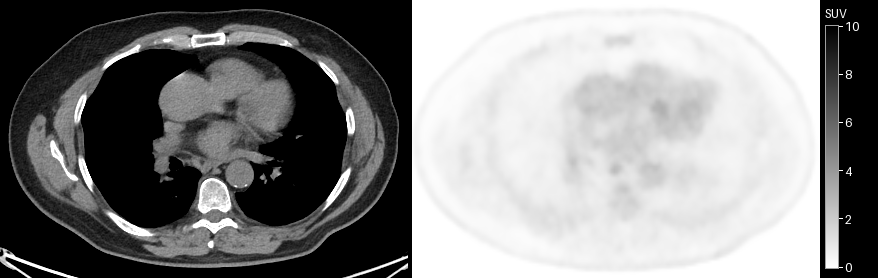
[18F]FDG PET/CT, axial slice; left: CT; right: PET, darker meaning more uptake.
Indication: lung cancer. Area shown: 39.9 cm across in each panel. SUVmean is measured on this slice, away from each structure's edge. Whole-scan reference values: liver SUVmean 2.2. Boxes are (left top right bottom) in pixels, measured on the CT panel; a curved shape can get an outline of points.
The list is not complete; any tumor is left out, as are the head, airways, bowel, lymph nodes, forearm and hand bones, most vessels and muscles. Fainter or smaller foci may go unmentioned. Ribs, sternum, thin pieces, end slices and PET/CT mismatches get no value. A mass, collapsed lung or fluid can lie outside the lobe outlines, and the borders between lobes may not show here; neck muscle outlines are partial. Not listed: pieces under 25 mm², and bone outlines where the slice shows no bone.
Chest.
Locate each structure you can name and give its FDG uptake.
Anatomy and uptake:
- Lower lobe of the left lung: (236 147 340 225); mean SUV 0.9, below the liver
- Lower lobe of the right lung: (110 167 200 226); mean SUV 0.9, below the liver
- Middle lobe of the right lung: (96 80 163 162); mean SUV 0.8, well below the liver
- Upper lobe of the left lung: (244 43 346 163); mean SUV 0.6, well below the liver
- Upper lobe of the right lung: outline 162,49 190,55 195,60 167,80 158,93 156,88 140,94 130,93 124,80 114,79 101,87 96,98 96,113 104,128 152,163 149,171 108,203 88,171 82,112 111,64 145,50; mean SUV 0.5, well below the liver
- Heart muscle: (238 78 293 133); mean SUV 2.2, similar to the liver
- Left atrium: (197 121 240 157); mean SUV 1.9, similar to the liver
- Left ventricle: (258 95 276 114)
- Right ventricle: (209 58 263 95); mean SUV 1.7, below the liver
- Aorta: (162 74 218 120) and (225 160 253 188); mean SUV 2.0, similar to the liver
- Pulmonary artery: (158 149 171 164)
- Left paraspinal muscles: (218 229 264 250); mean SUV 0.7
- Right paraspinal muscles: (168 229 207 250); mean SUV 0.7
- Right scapula: (50 142 76 180)
- Sternum: (191 33 225 47)
- Vertebra: (198 178 229 213) and (184 219 237 232); mean SUV 1.6
- Right ribs: (102 47 138 69) and (74 96 84 123) and (79 159 92 191) and outline 110,214 153,234 144,236 128,232 119,226
- Left ribs: (281 41 290 46) and (321 63 338 84) and (346 110 354 134) and (323 171 348 210)